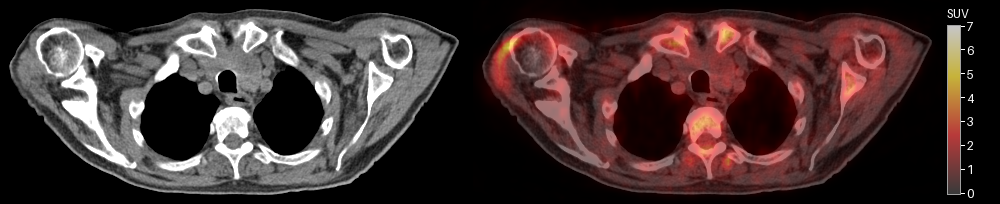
[18F]FDG PET/CT, axial view; left: CT; right: fused PET/CT.
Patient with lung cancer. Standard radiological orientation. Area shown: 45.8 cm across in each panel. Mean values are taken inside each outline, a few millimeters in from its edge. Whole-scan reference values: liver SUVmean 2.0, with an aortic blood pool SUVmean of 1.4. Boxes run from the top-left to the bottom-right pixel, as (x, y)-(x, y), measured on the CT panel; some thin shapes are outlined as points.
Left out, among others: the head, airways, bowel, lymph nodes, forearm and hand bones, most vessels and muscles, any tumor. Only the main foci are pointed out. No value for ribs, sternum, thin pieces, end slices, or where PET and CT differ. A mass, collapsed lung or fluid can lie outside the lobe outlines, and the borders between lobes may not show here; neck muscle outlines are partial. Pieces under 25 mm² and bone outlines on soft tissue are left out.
Chest.
| Structure | Location | Uptake |
|---|---|---|
| left upper lobe | (255, 68)-(321, 153) | SUVmean 0.5, well below the liver |
| right upper lobe | (142, 74)-(217, 158) | SUVmean 0.4, well below the liver |
| left thyroid lobe | (233, 58)-(259, 90) | SUVmean 1.6, below the liver |
| right thyroid lobe | (205, 57)-(232, 79) | SUVmean 1.2, below the liver |
| left deep back muscles | (241, 156)-(267, 176) | SUVmean 1.8 |
| right deep back muscles | (201, 154)-(230, 178) | SUVmean 1.2 |
| left clavicle | (243, 23)-(270, 51) | SUVmean 3.4 |
| right clavicle | (171, 30)-(215, 57) | SUVmean 2.6 |
| left humerus | (380, 32)-(412, 68) | SUVmean 1.4 |
| right humerus | (36, 27)-(84, 77) | SUVmean 1.1 |
| left scapula | outline (370, 62) (388, 74) (392, 81) (372, 103) (368, 120) (337, 167) (342, 149) (367, 117) | SUVmean 2.7 |
| right scapula | outline (81, 65) (97, 85) (96, 118) (100, 119) (96, 120) (103, 122) (105, 127) (102, 130) (109, 143) (124, 157) (133, 160) (133, 167) (92, 150) (88, 146) (99, 143) (99, 137) (94, 135) (98, 134) (96, 130) (63, 106) (63, 100) (76, 101) (85, 95) (80, 89) (62, 84) (64, 78) and (84, 45)-(102, 67) | SUVmean 1.2 |
| sternum | (235, 23)-(246, 36) and (202, 25)-(217, 37) | - |
| vertebrae (parts of three levels) | (216, 108)-(246, 118) and (216, 116)-(247, 141) and outline (218, 143) (223, 143) (228, 150) (237, 150) (242, 145) (252, 146) (252, 149) (238, 159) (238, 178) (235, 178) (235, 170) (230, 159) (216, 150) (215, 146) and (255, 153)-(269, 162) | SUVmean 3.1 |
| right ribs | (156, 54)-(178, 81) and (130, 102)-(143, 118) and (133, 130)-(143, 145) and (161, 156)-(200, 170) | - |
| left ribs | (265, 29)-(297, 65) and (316, 83)-(329, 102) and (322, 117)-(332, 133) and outline (259, 145) (279, 156) (292, 156) (304, 151) (318, 150) (318, 152) (297, 164) (288, 164) (270, 160) | - |
There is a focus of increased uptake in the right arm or shoulder (peak SUV 5.2 in this picture), at (23, 38)-(41, 74).